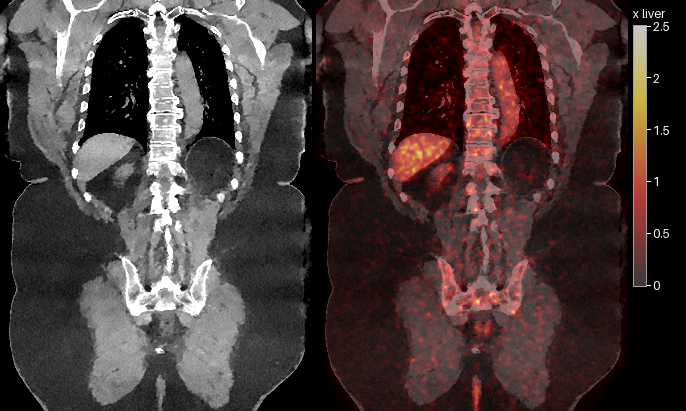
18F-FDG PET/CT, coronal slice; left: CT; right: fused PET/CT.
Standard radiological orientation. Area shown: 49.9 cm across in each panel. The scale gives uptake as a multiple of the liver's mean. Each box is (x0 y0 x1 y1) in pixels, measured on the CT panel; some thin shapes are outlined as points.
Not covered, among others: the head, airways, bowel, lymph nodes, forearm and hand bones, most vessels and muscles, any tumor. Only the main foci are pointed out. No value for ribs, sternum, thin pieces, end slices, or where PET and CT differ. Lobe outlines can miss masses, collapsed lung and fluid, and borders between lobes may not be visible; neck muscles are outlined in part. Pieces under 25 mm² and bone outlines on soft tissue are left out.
The plane lies in the back part of the trunk.
Right kidney at (115 162 132 175). Liver (77 132 132 179): here 1.1 times the whole liver's mean. Lower lobe of the left lung (192 60 234 145): about 0.3 x liver. Lower lobe of the right lung (79 60 148 149): about 0.3 x liver. Upper lobe of the left lung, (177 17 226 78), about 0.3 x liver. The upper lobe of the right lung is at (91 17 146 90), about 0.2 x liver. Aorta, (175 51 202 138), about 0.8 x liver. Left paraspinal muscles, (172 202 213 283) and (162 0 180 8), about 0.2 x liver. Right paraspinal muscles, (122 217 165 283) and (133 0 151 8), about 0.2 x liver. Left gluteus maximus (179 284 241 403): about 0.2 x liver. The right gluteus maximus is at (80 277 142 400), about 0.2 x liver. Left gluteus medius (208 267 221 285): about 0.1 x liver. Right gluteus medius, (108 260 125 286), about 0.2 x liver. Left iliac bone (190 259 211 313): about 0.5 x liver. The right iliac bone is at (119 255 141 314), about 0.7 x liver. The sacrum and coccyx are at (135 275 193 314) and (156 347 162 351), about 0.6 x liver. Left scapula outline 204,9 208,11 221,12 222,14 226,14 227,15 232,15 234,12 237,11 235,13 237,14 238,18 247,22 247,24 249,26 249,30 251,31 251,34 255,37 258,37 262,41 263,48 265,49 265,55 263,56 263,63 259,58 257,53 257,49 255,48 255,45 253,44 252,39 250,38 248,27 243,21 238,21 235,18 229,18 228,16 224,14 216,14 215,13 208,14 and (236 0 244 9): about 0.3 x liver. Right scapula outline 63,0 71,0 72,4 79,9 80,7 92,7 103,0 95,8 82,9 74,15 66,39 60,84 56,75 57,34 58,31 67,28 70,19 70,11 66,8: about 0.3 x liver. Vertebrae (parts of 17 levels), (147 1 165 13) and (161 5 181 21) and (135 7 154 23) and (147 22 157 39) and (166 22 172 34) and (149 40 172 55) and (151 56 171 69) and (149 70 171 84) and (149 85 176 99) and (149 99 179 111) and (151 112 178 126) and (149 127 174 141) and (149 144 176 159) and (147 161 179 174) and (149 181 160 211) and outline 173,182 183,189 181,193 175,193 172,196 172,205 174,210 169,208 168,203 171,198 170,189 and (149 197 156 213) and (174 197 179 209) and (157 209 170 228) and (175 221 178 228) and (152 221 157 229) and (177 224 181 228) and (165 227 170 241) and (166 244 171 256) and (166 259 171 269), about 0.7 x liver. Right ribs: outline 129,10 135,11 135,15 121,15 107,23 110,19 110,16 116,14 117,12 and (143 27 148 33) and (93 35 101 44) and (147 40 150 46) and (86 51 93 60) and (84 66 90 75) and (82 84 89 94) and (80 101 86 111) and (77 119 83 130) and (72 141 78 153) and (71 169 76 178) and (83 194 90 200). The left ribs are at (180 9 203 16) and (173 24 178 31) and (211 26 220 38) and (171 37 175 46) and (222 45 229 54) and (226 61 231 70) and (230 79 235 88) and (232 95 237 104) and (233 112 239 123) and (235 131 241 141) and (236 152 242 163) and (232 179 237 189) and (218 194 223 201).